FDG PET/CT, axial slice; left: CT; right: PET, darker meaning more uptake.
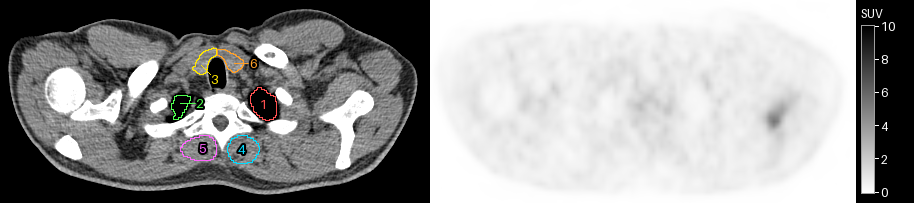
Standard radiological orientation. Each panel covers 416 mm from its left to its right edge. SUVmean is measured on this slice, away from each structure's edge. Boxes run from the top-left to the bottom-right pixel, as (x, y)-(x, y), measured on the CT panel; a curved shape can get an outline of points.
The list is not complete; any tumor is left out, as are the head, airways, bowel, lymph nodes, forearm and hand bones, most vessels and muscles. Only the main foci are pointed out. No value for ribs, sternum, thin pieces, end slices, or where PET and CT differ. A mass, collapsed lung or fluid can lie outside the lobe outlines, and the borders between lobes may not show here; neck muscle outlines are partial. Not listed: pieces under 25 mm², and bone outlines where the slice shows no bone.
Level of the thoracic inlet.
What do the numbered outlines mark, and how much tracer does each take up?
1: upper lobe of the left lung
2: upper lobe of the right lung
3: right lobe of the thyroid, mean SUV 1.1
4: left paraspinal muscles, mean SUV 1.0
5: right paraspinal muscles, mean SUV 0.8
6: left lobe of the thyroid, mean SUV 0.9
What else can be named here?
Left clavicle: (255, 44)-(287, 68); mean SUV 0.6
Right clavicle: (128, 60)-(157, 103); mean SUV 0.6
Right humerus: (45, 67)-(85, 114); mean SUV 0.5
Left scapula: outline (359, 90) (372, 97) (373, 105) (353, 121) (349, 165) (338, 168) (341, 135) (336, 126) (320, 118) (320, 114) (341, 106); mean SUV 1.9 away from the focus
Right scapula: (68, 92)-(120, 123) and (56, 135)-(81, 159); mean SUV 1.0
Vertebrae (parts of two levels): (200, 93)-(238, 111) and outline (230, 112) (252, 131) (234, 132) (222, 146) (212, 132) (199, 132) (193, 136) (185, 134) (185, 130) (211, 113) (210, 122) (217, 132) (222, 132) (230, 123) (225, 113); mean SUV 1.4
Right ribs: (151, 100)-(167, 112) and outline (197, 108) (201, 110) (199, 118) (166, 136) (153, 136) (147, 131) (148, 126) (176, 123)
Left ribs: (276, 89)-(290, 103) and (238, 104)-(261, 122) and (268, 121)-(295, 132)
There is a focus of increased uptake in the left scapula (SUV up to 5.3 here), at (339, 114)-(348, 126).